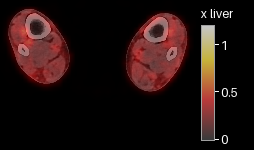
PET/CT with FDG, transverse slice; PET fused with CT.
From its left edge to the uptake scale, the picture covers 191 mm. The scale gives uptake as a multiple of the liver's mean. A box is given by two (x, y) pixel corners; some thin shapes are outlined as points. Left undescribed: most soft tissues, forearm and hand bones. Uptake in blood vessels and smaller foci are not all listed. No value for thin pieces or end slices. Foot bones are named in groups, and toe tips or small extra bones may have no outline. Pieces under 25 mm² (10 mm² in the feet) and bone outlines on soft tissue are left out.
The slice passes through the lower legs.
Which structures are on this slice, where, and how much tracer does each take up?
Left fibula at (167, 46)-(176, 59). The right fibula is at (18, 43)-(29, 56). Left tibia, (144, 15)-(169, 42), mean uptake 0.1 times the liver's. Right tibia, (25, 12)-(50, 39), mean uptake 0.1 times the liver's.